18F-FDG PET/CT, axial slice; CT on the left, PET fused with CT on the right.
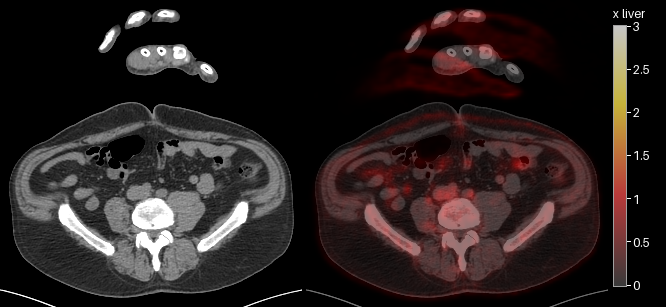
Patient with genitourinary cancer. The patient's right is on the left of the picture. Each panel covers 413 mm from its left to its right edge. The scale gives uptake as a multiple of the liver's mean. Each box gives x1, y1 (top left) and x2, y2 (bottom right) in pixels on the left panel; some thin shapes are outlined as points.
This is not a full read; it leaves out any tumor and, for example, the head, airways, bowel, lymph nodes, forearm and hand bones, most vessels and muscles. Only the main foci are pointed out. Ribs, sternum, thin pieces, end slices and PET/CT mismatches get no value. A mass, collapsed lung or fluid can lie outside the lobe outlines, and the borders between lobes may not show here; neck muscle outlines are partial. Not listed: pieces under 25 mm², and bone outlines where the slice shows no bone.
Lower abdomen, at the iliac crests.
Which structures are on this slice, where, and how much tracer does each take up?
Anatomy and uptake:
- Left common iliac artery: x1=155 y1=188 x2=166 y2=196
- Right common iliac artery: x1=142 y1=183 x2=151 y2=190
- Left deep back muscles: x1=162 y1=241 x2=198 y2=277; mean uptake 0.2 times the liver's
- Right deep back muscles: x1=114 y1=245 x2=151 y2=277; mean uptake 0.2 times the liver's
- Right gluteus medius: x1=70 y1=234 x2=90 y2=247
- Left psoas: x1=168 y1=193 x2=201 y2=229; mean uptake 0.2 times the liver's
- Right psoas: x1=106 y1=198 x2=129 y2=232; mean uptake 0.3 times the liver's
- Left ilium: outline 240,202 245,202 247,207 244,221 207,250 199,250 199,243 219,229 233,215; mean uptake 0.5 times the liver's
- Right ilium: outline 63,205 67,205 78,222 90,233 110,244 112,253 102,252 82,236 70,230 60,219 60,209; mean uptake 0.5 times the liver's
- Vertebrae (parts of two levels): x1=132 y1=200 x2=171 y2=228 and x1=162 y1=231 x2=171 y2=241 and x1=136 y1=233 x2=145 y2=245 and outline 160,235 164,236 168,242 158,250 159,265 158,269 155,269 153,255 142,243 142,239 146,236 148,240 155,243; mean uptake 0.5 times the liver's